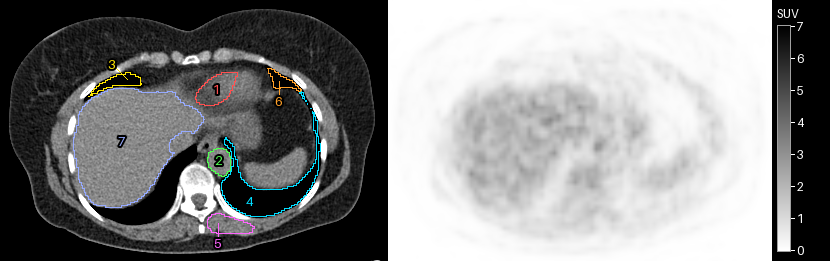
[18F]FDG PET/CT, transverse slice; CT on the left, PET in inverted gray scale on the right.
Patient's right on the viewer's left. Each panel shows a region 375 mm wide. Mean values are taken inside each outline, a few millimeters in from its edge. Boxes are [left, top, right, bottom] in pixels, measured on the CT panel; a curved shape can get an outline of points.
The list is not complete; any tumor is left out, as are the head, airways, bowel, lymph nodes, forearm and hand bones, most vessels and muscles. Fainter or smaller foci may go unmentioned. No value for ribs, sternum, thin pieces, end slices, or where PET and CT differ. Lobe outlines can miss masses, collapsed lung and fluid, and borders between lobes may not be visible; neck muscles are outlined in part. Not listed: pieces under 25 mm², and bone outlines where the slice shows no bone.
Level of the lung bases and upper abdomen.
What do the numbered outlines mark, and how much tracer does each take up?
1: right ventricle, mean SUV 0.7
2: aorta, mean SUV 1.3
3: middle lobe of the right lung
4: lower lobe of the left lung, mean SUV 0.7
5: left paraspinal muscles, mean SUV 0.8
6: upper lobe of the left lung
7: liver, mean SUV 2.0
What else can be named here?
Lower lobe of the right lung: outline 191,146 195,146 194,159 181,169 174,198 158,218 128,224 101,215 94,208 124,209 137,205 155,190 168,163; mean SUV 0.7
Spleen: [244, 148, 304, 185]; mean SUV 1.4
Stomach with its contents: [233, 112, 260, 147]
Heart muscle: [230, 72, 258, 108]
IVC: [170, 132, 192, 153]; mean SUV 1.5
Right paraspinal muscles: [153, 216, 197, 238]; mean SUV 1.0
Sternum: [184, 56, 198, 63]
Vertebrae (parts of three levels): [181, 163, 215, 207] and [181, 206, 214, 221] and [199, 225, 203, 232]
Right ribs: [81, 83, 93, 98] and [68, 117, 75, 135] and [68, 154, 73, 173] and [163, 188, 182, 220] and [79, 196, 103, 221]
Left ribs: [293, 76, 306, 88] and [313, 103, 321, 121] and [321, 140, 326, 161] and [299, 183, 318, 207] and [214, 186, 246, 218]